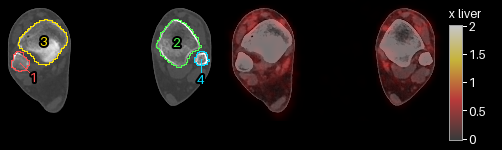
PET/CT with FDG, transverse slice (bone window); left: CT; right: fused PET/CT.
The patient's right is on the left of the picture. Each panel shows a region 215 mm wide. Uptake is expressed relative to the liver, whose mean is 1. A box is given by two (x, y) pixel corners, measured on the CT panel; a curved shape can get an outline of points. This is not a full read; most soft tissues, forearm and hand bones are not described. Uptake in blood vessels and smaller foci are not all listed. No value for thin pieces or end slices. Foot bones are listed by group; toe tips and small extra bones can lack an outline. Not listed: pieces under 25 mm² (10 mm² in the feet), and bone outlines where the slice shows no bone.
Lower legs.
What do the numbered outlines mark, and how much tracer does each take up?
1: right fibula, about 0.1 x liver
2: left tibia, about 0.1 x liver
3: right tibia, about 0.1 x liver
4: left fibula